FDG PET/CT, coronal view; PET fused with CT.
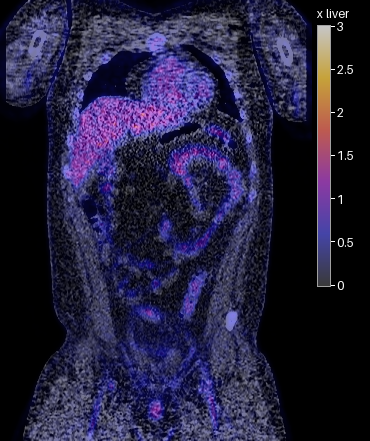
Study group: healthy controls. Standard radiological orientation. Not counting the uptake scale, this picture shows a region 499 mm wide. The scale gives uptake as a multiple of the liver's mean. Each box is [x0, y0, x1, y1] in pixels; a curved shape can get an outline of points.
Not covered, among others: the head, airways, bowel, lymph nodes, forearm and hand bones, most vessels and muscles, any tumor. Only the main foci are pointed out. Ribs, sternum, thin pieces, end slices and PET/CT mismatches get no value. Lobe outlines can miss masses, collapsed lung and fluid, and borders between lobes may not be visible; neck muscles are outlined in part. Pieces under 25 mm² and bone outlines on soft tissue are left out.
The plane lies in the front part of the trunk.
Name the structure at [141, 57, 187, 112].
Right ventricle, mean uptake 0.8 times the liver's.
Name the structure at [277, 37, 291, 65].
Left humerus, mean uptake 0.3 times the liver's.
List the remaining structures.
Left ilium: [225, 311, 236, 330]; mean uptake 0.6 times the liver's
Left lower lobe: [234, 117, 240, 121]
Sternum: [144, 32, 166, 50]
Myocardium: [177, 69, 213, 110]; mean uptake 0.6 times the liver's
Left upper lobe: outline 188,47 195,48 196,51 207,57 223,73 223,77 228,82 229,90 232,92 238,116 233,118 217,109 221,100 219,82 210,70 203,66 186,49; mean uptake 0.1 times the liver's
Right humerus: [29, 28, 45, 56]; mean uptake 0.3 times the liver's
Right upper lobe: [104, 54, 150, 66]
Left ventricle: [185, 76, 208, 104]; mean uptake 0.7 times the liver's
Right ribs: [84, 73, 90, 80] and [77, 89, 82, 96] and [73, 108, 78, 116] and [68, 135, 71, 144] and [63, 164, 69, 176]
Left iliopsoas: [211, 324, 225, 377]; mean uptake 0.2 times the liver's
Right middle lobe: [81, 64, 134, 110]; mean uptake 0.2 times the liver's
Stomach: [156, 120, 206, 147]; mean uptake 0.2 times the liver's
Left ribs: [212, 56, 219, 62] and [225, 70, 231, 78] and [233, 89, 239, 96] and [240, 110, 243, 116] and [247, 133, 250, 140] and [251, 163, 255, 172]
Liver: outline 101,98 120,98 127,103 137,105 142,110 151,111 152,113 154,111 157,113 158,111 174,119 187,121 159,134 157,137 146,138 142,141 133,141 129,131 127,133 129,141 125,147 121,147 113,153 112,151 101,151 97,155 99,172 79,201 73,186 70,184 68,166 69,157 74,151 74,129 80,114 94,101; mean uptake on this slice 0.9 times the whole liver's mean
Gallbladder: [98, 152, 113, 167]; mean uptake 0.7 times the liver's
Left external iliac or femoral artery: [202, 368, 207, 381]